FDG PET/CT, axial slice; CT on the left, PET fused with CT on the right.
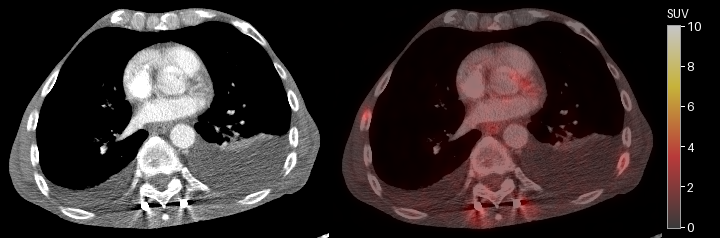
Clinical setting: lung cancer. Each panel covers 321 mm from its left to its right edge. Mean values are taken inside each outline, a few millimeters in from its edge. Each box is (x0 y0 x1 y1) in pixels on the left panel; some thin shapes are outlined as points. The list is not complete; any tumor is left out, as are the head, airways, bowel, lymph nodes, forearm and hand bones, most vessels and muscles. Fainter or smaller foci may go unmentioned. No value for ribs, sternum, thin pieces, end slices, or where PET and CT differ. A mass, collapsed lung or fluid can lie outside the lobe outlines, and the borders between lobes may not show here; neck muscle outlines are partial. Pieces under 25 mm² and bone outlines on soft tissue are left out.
The slice passes through the chest.
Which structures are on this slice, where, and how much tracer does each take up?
On this slice:
Lower lobe of the left lung: (199 93 290 141); mean SUV 0.3
Lower lobe of the right lung: (37 113 131 189); mean SUV 0.3
Middle lobe of the right lung: (41 42 147 123); mean SUV 0.3
Upper lobe of the left lung: (165 22 284 110); mean SUV 0.2
Upper lobe of the right lung: (74 28 165 54); mean SUV 0.2
Left atrium: (136 91 202 123); mean SUV 1.4
Right atrium: (120 55 152 101); mean SUV 1.1
Right ventricle: (145 45 201 74); mean SUV 1.1
Aorta: (157 70 184 94) and (169 124 195 147); mean SUV 1.2
Left paraspinal muscles: (189 203 217 216)
Right paraspinal muscles: (108 209 148 226); mean SUV 1.1
Sternum: (145 14 173 28)
Vertebrae (parts of two levels): (151 138 162 144) and (137 155 181 177) and (169 179 179 186) and (140 184 181 206)
Right ribs: (42 71 58 95) and (28 113 38 129) and (31 147 38 164) and (131 169 139 189) and (36 175 47 195) and (62 208 93 218)
Left ribs: (236 24 264 43) and (288 91 298 110) and (290 128 296 146) and (283 153 295 175) and (180 164 209 193) and (239 190 269 203)
A focus of increased uptake lies in the chest, left of the midline, next to the left paraspinal muscles, at (189 200 193 206); SUV up to 2.9 here.